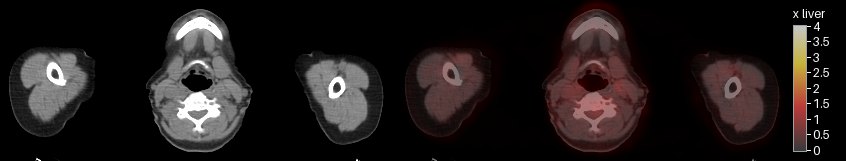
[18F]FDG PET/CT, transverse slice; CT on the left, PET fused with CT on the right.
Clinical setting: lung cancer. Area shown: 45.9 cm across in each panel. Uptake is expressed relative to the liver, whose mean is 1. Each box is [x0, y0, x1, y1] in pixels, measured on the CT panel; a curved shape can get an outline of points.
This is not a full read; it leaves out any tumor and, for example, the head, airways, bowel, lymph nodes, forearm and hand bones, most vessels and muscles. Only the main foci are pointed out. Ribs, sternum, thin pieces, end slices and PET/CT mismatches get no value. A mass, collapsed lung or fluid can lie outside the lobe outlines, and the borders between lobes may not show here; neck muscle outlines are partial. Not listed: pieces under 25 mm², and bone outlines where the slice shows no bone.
Level of the middle cervical spine.
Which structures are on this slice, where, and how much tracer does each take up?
Left humerus [329, 76, 345, 97]: about 0.2 x liver. Right humerus, [46, 62, 64, 84], about 0.3 x liver. The cervical vertebrae (parts of two levels) are at [189, 93, 201, 97] and [177, 95, 219, 131].